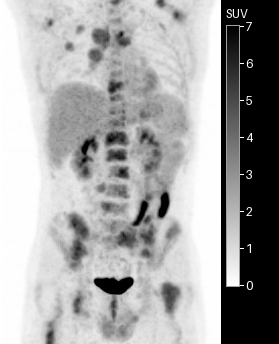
MIP of an FDG PET scan, anterior view, shoulders to thighs, in inverted gray scale.
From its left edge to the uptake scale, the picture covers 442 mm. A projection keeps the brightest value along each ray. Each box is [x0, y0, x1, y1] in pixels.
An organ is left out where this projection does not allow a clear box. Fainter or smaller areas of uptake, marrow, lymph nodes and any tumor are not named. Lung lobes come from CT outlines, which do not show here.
Liver [42, 82, 146, 170]: around SUV 2.6 as projected. The spleen is at [133, 93, 189, 140], around SUV 2.2 as projected. The left kidney is at [128, 126, 167, 177], SUV up to 6.5 here. Right kidney, [66, 131, 105, 182], peak above the display maximum of SUV 7. Bladder [92, 275, 134, 296]: peak above the display maximum of SUV 7.
Focal uptake over the spine, at [105, 130, 127, 146]: peak above the display maximum of SUV 7. A focus of increased uptake lies over the sternum, at [115, 29, 130, 47]; SUV up to 6.8 here. A focus of increased uptake lies over the spine, at [114, 166, 128, 179]; SUV up to 6.8 here. A focus of increased uptake lies over the sternum, at [107, 80, 117, 95]; SUV up to 6.3 here. A focus of increased uptake lies over the spine, at [106, 149, 126, 161]; SUV up to 6.3 here. Focal uptake over the sacrum, at [116, 230, 136, 248]: SUV up to 6.3 here.
Further areas of uptake project over the abdomen or pelvis at [156, 190, 170, 218], [131, 199, 149, 227], [110, 298, 116, 318] and [144, 193, 151, 201]; brightest of these: peak above the display maximum of SUV 7.